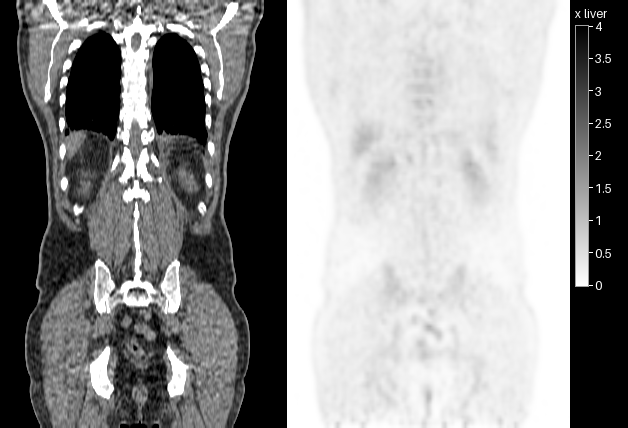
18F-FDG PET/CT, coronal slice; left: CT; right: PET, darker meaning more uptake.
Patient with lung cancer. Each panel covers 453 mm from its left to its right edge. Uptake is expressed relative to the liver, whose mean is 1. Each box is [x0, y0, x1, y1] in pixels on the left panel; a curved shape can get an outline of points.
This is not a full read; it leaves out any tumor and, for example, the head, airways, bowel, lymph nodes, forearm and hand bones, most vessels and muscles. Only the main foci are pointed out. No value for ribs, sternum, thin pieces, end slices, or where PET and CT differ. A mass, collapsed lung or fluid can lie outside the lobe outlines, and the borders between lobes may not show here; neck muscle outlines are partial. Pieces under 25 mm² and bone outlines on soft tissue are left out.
The plane lies in the back part of the trunk.
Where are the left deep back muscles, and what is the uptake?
At [140, 184, 180, 283] and [142, 3, 162, 24]; mean uptake 0.3 times the liver's.
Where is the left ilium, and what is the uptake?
At [161, 259, 179, 311]; mean uptake 0.6 times the liver's.
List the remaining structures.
Left gluteus medius: [182, 266, 196, 280]
Left upper lobe: [183, 41, 186, 43]
Right lower lobe: [66, 34, 120, 140] and [65, 131, 68, 133]; mean uptake 0.4 times the liver's
Left ribs: [168, 25, 193, 36] and [147, 37, 155, 46] and [195, 47, 204, 58] and [145, 50, 149, 61] and [202, 66, 208, 74] and [204, 78, 209, 90] and [205, 94, 210, 105] and [147, 112, 149, 121] and [206, 116, 210, 127] and [149, 128, 153, 140] and [208, 144, 213, 155] and [150, 153, 158, 165] and [207, 175, 210, 186] and [199, 203, 204, 215]
Left kidney: [177, 166, 198, 193]
Right kidney: [77, 172, 94, 196]
Right ilium: [95, 259, 113, 311]; mean uptake 0.7 times the liver's
Left gluteus maximus: [183, 284, 235, 427]; mean uptake 0.3 times the liver's
Sacrum: [106, 275, 167, 311]; mean uptake 0.6 times the liver's
Right ribs: [87, 22, 102, 30] and [113, 34, 122, 43] and [69, 41, 78, 52] and [122, 47, 124, 58] and [63, 59, 69, 71] and [60, 78, 66, 86] and [60, 97, 64, 105] and [120, 109, 123, 121] and [59, 119, 64, 130] and [117, 128, 121, 140] and [60, 144, 64, 158] and [111, 156, 119, 171] and [61, 178, 66, 190] and [74, 206, 80, 215]
Liver: [66, 131, 86, 158]
Right hip bone: [90, 347, 113, 399]; mean uptake 0.4 times the liver's
Left scapula: outline 230,3 237,3 236,11 230,21 223,24 215,34 215,40 220,50 223,78 219,99 221,62 213,40 213,34 209,30 190,30 190,25 195,25 196,28 216,28; mean uptake 0.3 times the liver's
Left lower lobe: [152, 34, 206, 143]; mean uptake 0.4 times the liver's
Vertebrae (parts of 16 levels): [137, 6, 139, 11] and [133, 16, 140, 24] and [114, 22, 121, 27] and [124, 22, 160, 36] and [123, 34, 132, 52] and [138, 34, 146, 52] and [123, 53, 144, 68] and [122, 69, 145, 80] and [122, 81, 144, 96] and [123, 100, 146, 115] and [123, 116, 146, 127] and [123, 131, 128, 143] and [141, 131, 147, 143] and [122, 147, 133, 177] and [137, 150, 148, 174] and [143, 169, 151, 180] and [120, 172, 126, 183] and [128, 181, 143, 199] and [122, 191, 127, 199] and [145, 191, 149, 199] and [134, 203, 138, 218] and [134, 222, 138, 240] and [136, 241, 140, 258] and [135, 259, 139, 271]; mean uptake 0.7 times the liver's
Left ischium: [167, 347, 186, 396]; mean uptake 0.3 times the liver's
Right scapula: outline 43,0 55,0 58,15 67,25 78,25 79,22 86,22 86,27 66,27 65,30 61,31 58,40 54,44 49,72 49,99 45,99 45,87 48,80 51,50 59,33 59,25; mean uptake 0.4 times the liver's
Right gluteus maximus: [41, 281, 89, 427]; mean uptake 0.3 times the liver's
Right deep back muscles: [90, 187, 133, 280] and [113, 3, 134, 27]; mean uptake 0.3 times the liver's
Right upper lobe: outline 98,31 104,31 106,36 103,36 102,40 98,40 86,52 80,52 79,55 76,55 81,44 87,40 87,37 90,37 91,34 97,34